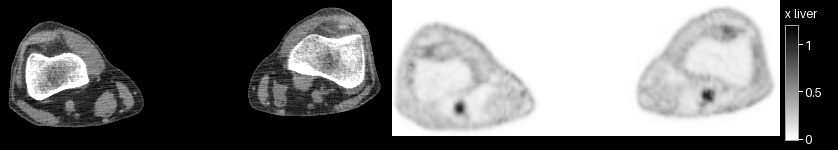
[18F]FDG PET/CT, axial view; left: CT; right: PET, darker meaning more uptake.
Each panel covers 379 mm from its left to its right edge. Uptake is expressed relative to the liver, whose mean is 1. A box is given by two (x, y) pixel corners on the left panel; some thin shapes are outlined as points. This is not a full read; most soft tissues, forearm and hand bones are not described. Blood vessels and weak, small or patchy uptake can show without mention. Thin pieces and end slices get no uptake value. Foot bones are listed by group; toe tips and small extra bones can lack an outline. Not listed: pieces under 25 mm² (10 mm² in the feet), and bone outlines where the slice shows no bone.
Level of the knees.
[{"structure": "left femur", "location": "(287, 34)-(364, 88)", "uptake": "mean uptake 0.1 times the liver's"}, {"structure": "right femur", "location": "(25, 53)-(88, 99)", "uptake": "mean uptake 0.1 times the liver's"}, {"structure": "left patella", "location": "(338, 22)-(349, 27)"}]